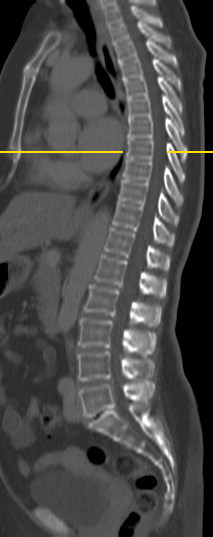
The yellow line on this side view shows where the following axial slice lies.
The slice is at T8.
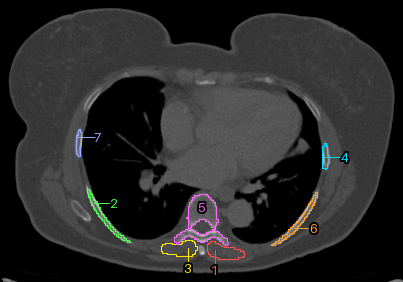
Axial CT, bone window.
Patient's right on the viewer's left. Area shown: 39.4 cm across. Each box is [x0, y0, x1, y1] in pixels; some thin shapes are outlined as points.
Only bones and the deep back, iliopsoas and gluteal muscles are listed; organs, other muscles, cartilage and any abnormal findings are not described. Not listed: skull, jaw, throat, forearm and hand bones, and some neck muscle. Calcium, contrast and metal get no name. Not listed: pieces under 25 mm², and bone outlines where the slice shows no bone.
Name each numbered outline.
1: left deep back muscles
2: right 8th rib
3: right deep back muscles
4: left 7th rib
5: T8 vertebra
6: left 8th rib
7: right 7th rib
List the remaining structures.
Part of T7: [199, 245, 204, 254]
Left 5th rib: [262, 77, 272, 82]
Left 6th rib: [304, 97, 320, 120]
Right 6th rib: [84, 89, 100, 111]
Sternum: [196, 75, 214, 83]
Right scapula: [72, 201, 90, 220]